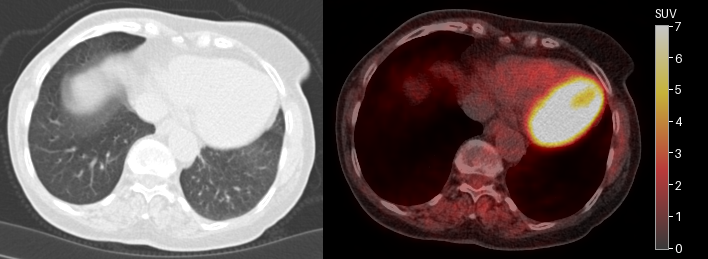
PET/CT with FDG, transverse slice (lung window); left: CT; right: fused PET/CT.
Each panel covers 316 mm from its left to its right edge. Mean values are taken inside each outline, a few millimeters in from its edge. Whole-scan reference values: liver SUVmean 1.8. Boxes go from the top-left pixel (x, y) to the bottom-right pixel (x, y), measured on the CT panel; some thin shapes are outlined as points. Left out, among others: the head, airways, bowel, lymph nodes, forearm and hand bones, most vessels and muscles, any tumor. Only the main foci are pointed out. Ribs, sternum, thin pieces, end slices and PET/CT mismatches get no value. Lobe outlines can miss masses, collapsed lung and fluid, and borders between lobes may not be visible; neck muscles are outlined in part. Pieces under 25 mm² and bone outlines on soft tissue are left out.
The slice passes through the chest.
Anatomy and uptake:
Liver: (76, 82) to (83, 88)
Lower lobe of the left lung: (179, 128) to (283, 221); mean SUV 0.5, well below the liver
Lower lobe of the right lung: (27, 80) to (154, 204); mean SUV 0.4, well below the liver
Middle lobe of the right lung: (44, 31) to (145, 82); mean SUV 0.5, well below the liver
Upper lobe of the left lung: (270, 109) to (285, 131)
Heart muscle: outline (255, 74) (266, 77) (277, 94) (274, 107) (262, 127) (245, 141) (235, 144) (215, 144) (204, 138) (196, 125) (198, 105) (233, 83); mean SUV 6.2, well above the liver
Right atrium: (159, 82) to (171, 94)
Left ventricle: (215, 82) to (271, 130); mean SUV 6.7, well above the liver
Right ventricle: (167, 59) to (255, 105); mean SUV 1.8, similar to the liver
Aorta: (169, 128) to (197, 161); mean SUV 1.1, below the liver
IVC: (135, 94) to (166, 121); mean SUV 0.8, below the liver
Left paraspinal muscles: (152, 199) to (191, 230); mean SUV 1.4
Right paraspinal muscles: (96, 196) to (141, 225); mean SUV 1.3
Vertebrae (parts of two levels): (139, 140) to (165, 148) and (129, 159) to (174, 176) and (132, 185) to (172, 201)
Right ribs: (72, 25) to (107, 44) and (36, 63) to (49, 82) and (25, 102) to (32, 122) and (24, 146) to (32, 176) and (99, 194) to (114, 204) and (53, 200) to (78, 213)
Left ribs: (261, 62) to (283, 91) and (286, 111) to (291, 131) and (281, 148) to (286, 167) and (258, 186) to (275, 210) and (178, 197) to (189, 210) and (202, 222) to (228, 228)